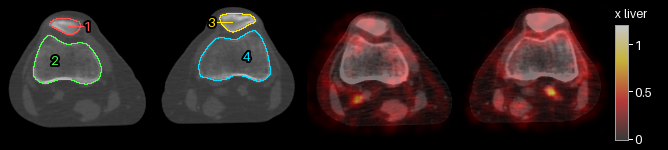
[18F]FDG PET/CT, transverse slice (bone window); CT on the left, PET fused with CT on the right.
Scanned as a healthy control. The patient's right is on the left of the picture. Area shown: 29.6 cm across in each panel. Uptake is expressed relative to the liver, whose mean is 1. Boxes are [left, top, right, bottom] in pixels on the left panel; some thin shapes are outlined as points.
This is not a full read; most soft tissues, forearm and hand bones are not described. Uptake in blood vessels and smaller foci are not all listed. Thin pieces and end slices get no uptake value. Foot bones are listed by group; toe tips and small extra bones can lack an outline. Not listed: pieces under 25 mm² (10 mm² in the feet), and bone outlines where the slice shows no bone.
At or near the knees.
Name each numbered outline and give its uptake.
1: right kneecap, about 0.2 x liver
2: right femur, about 0.1 x liver
3: left kneecap, about 0.2 x liver
4: left femur, about 0.1 x liver